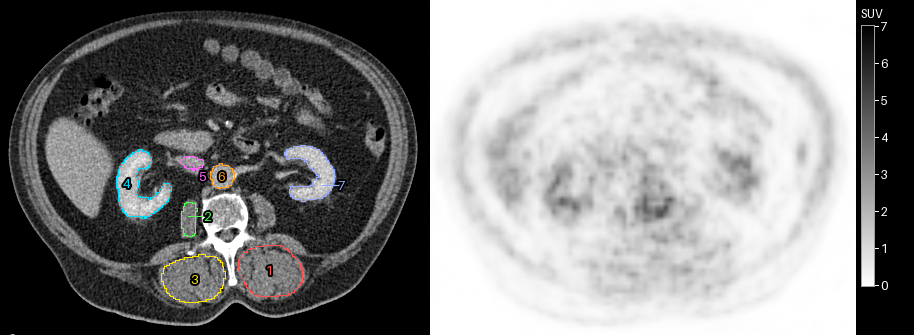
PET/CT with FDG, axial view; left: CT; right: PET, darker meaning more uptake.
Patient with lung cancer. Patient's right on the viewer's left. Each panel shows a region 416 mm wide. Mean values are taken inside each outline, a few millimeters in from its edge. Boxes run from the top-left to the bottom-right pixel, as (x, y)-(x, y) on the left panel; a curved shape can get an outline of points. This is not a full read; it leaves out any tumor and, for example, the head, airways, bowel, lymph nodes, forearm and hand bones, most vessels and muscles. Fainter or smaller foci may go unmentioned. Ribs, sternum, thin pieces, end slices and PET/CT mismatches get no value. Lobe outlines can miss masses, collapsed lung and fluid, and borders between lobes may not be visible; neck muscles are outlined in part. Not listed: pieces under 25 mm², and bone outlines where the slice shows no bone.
The slice passes through the abdomen.
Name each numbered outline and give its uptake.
1: left deep back muscles, SUVmean about 1.3
2: right psoas, SUVmean about 1.8
3: right deep back muscles, SUVmean about 1.3
4: right kidney, SUVmean about 2.5
5: inferior vena cava
6: aorta, SUVmean about 2.3
7: left kidney, SUVmean about 2.2
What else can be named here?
Liver: (46, 117)-(112, 216); SUVmean about 1.7
Pancreas: (179, 129)-(212, 151); SUVmean about 1.3
Left psoas: (252, 196)-(274, 230); SUVmean about 1.5
Vertebra: (201, 192)-(251, 284); SUVmean about 2.9